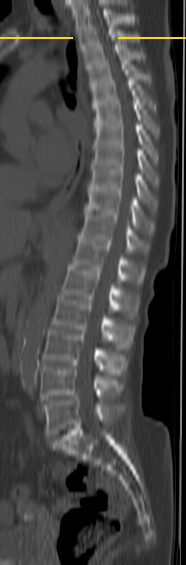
The yellow line on this side view shows where the following axial slice lies.
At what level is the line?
The line crosses the T2 vertebral body.
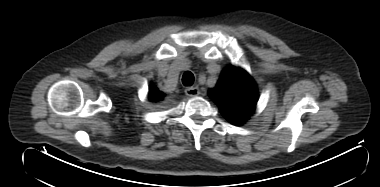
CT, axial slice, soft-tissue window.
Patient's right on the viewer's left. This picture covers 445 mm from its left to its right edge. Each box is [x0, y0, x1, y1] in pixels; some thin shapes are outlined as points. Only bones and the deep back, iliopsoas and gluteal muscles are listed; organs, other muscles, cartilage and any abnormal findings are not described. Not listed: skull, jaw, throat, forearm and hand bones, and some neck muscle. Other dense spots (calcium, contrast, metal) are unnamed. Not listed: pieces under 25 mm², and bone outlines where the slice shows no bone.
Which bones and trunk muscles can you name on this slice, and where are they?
Labeled structures:
T2 vertebra: outline 195,97 205,100 211,112 205,115 194,112 188,117 196,125 213,122 199,134 198,149 192,131 185,124 167,123 169,118 181,118 185,114 187,102
Part of T3: [214, 126, 225, 134]
Left 1st rib: [227, 38, 250, 73]
Left 2nd rib: [257, 91, 267, 113]
Left 3rd rib: outline 214,110 216,111 216,116 225,123 251,132 247,134 228,132 213,117 212,114
Right 1st rib: [139, 83, 147, 101]
Right 2nd rib: [143, 112, 165, 122]
Sternum: [173, 32, 215, 46]
Left clavicle: [204, 45, 222, 59]
Right clavicle: [154, 44, 176, 59]
Right humerus: [48, 79, 85, 117]
Left scapula: outline 306,94 314,98 318,108 315,112 306,111 300,116 302,131 294,148 289,150 292,132 287,126 278,127 288,109
Right scapula: [80, 92, 110, 116] and [74, 130, 89, 145]
Left deep back muscles: [202, 131, 224, 149]
Right deep back muscles: [165, 126, 191, 147]